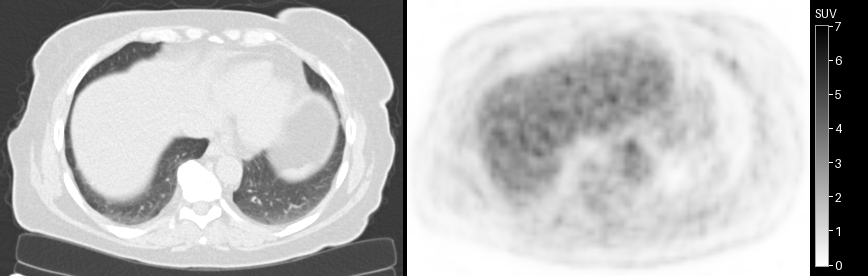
18F-FDG PET/CT, transverse slice (lung window); CT on the left, PET in inverted gray scale on the right.
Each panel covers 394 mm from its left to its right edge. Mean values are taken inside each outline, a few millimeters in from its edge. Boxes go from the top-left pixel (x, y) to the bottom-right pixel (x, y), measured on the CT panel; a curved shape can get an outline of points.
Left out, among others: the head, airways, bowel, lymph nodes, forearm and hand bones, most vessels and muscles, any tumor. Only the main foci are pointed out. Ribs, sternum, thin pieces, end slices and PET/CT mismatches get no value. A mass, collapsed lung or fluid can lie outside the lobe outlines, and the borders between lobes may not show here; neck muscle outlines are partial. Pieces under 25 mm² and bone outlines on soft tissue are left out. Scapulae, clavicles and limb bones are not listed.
Level of the lung bases and upper abdomen.
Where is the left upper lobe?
Outline (304, 62) (329, 84) (335, 103) (318, 90) (311, 89) (305, 77).
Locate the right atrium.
At (203, 107) to (216, 121).
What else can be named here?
Myocardium: (237, 82) to (290, 144); SUVmean 1.7
Left deep back muscles: (208, 219) to (256, 246); SUVmean 1.1
Right ribs: (68, 53) to (98, 90) and (54, 119) to (62, 147) and (63, 173) to (84, 209) and (106, 225) to (142, 237)
Left lower lobe: (233, 124) to (346, 224) and (333, 102) to (339, 118); SUVmean 0.8
Aorta: (216, 156) to (241, 183); SUVmean 2.5
Vertebrae (parts of two levels): (179, 162) to (204, 178) and (179, 173) to (219, 200) and (210, 205) to (219, 212) and (180, 210) to (219, 227)
Right ventricle: (213, 62) to (272, 110); SUVmean 2.9
Spleen: (282, 164) to (313, 178)
Right lower lobe: outline (74, 96) (69, 118) (73, 160) (85, 183) (105, 198) (124, 201) (139, 195) (150, 183) (160, 156) (174, 139) (206, 138) (209, 141) (198, 158) (179, 165) (172, 197) (155, 217) (130, 226) (117, 224) (86, 203) (66, 161) (63, 138) (66, 116); SUVmean 1.1
Inferior vena cava: (180, 113) to (212, 137); SUVmean 2.7
Liver: (71, 58) to (209, 195); SUVmean 3.0
Right middle lobe: outline (130, 42) (161, 44) (150, 57) (140, 58) (124, 70) (94, 78) (76, 94) (76, 87) (86, 71); SUVmean 0.6
Left ribs: (319, 62) to (343, 90) and (347, 118) to (355, 141) and (337, 161) to (347, 186) and (220, 200) to (242, 221) and (276, 213) to (318, 235)
Right deep back muscles: (148, 221) to (198, 244); SUVmean 1.1